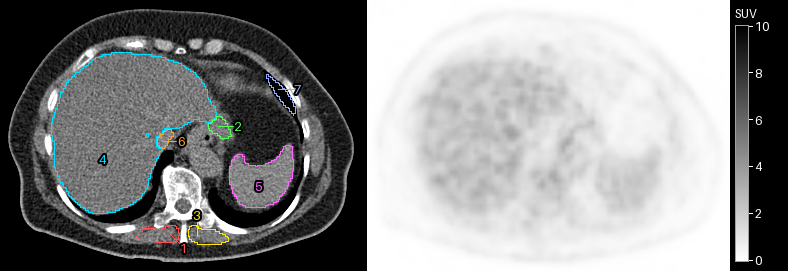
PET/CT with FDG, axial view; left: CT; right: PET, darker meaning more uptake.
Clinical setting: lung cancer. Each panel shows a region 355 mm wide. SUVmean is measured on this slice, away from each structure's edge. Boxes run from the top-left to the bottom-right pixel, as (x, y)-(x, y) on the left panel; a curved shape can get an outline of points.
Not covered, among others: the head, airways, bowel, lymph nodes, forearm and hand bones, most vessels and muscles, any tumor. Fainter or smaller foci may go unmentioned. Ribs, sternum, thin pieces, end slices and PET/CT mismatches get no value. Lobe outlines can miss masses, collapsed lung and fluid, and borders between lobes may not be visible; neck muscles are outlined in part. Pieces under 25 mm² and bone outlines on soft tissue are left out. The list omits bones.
Level of the lung bases and upper abdomen.
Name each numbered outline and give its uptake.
1: right deep back muscles, SUVmean about 1.0
2: stomach
3: left deep back muscles, SUVmean about 0.8
4: liver, SUVmean about 2.3
5: spleen, SUVmean about 2.0
6: inferior vena cava
7: left upper lobe
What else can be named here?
Left lower lobe: outline (299, 179) (287, 206) (263, 223) (240, 225) (228, 222) (218, 215) (209, 198) (212, 190) (220, 201) (220, 207) (229, 209) (232, 214) (238, 213) (241, 219) (245, 214) (247, 218) (252, 215) (262, 221) (264, 219) (259, 215) (271, 217) (272, 212) (289, 198)
Right lower lobe: outline (165, 151) (171, 151) (173, 156) (162, 168) (155, 198) (142, 215) (122, 222) (95, 219) (119, 213) (141, 202) (151, 190) (154, 169)
Right ventricle: (220, 77)-(233, 87)
Aorta: (189, 148)-(222, 178); SUVmean about 1.9